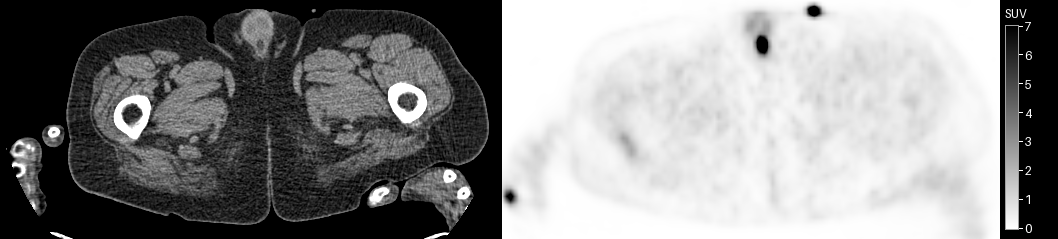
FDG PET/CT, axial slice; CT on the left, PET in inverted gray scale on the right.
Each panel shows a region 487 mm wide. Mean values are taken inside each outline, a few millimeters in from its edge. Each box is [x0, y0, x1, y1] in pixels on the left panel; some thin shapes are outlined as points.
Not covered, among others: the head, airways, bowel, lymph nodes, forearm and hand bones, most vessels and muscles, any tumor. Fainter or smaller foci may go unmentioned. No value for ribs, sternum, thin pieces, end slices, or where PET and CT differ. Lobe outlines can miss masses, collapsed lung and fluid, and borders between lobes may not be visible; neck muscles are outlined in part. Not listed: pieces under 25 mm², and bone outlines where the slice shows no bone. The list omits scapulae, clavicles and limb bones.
Level of the upper thighs, below the pelvic bones.
Outlined structures:
Left gluteus maximus: [331, 131, 416, 176]; SUVmean 0.6
Right gluteus maximus: [121, 149, 213, 194]; SUVmean 0.7
There is a focus of increased uptake in the region below the hip bones, near the midline (peak above SUV 7, the top of the scale), at [254, 35, 266, 54]. A focus of increased uptake lies in the left thigh, at [305, 5, 319, 16]; peak above SUV 7, the top of the scale. There is a focus of increased uptake in the right thigh (peak above SUV 7, the top of the scale), at [3, 191, 12, 202].